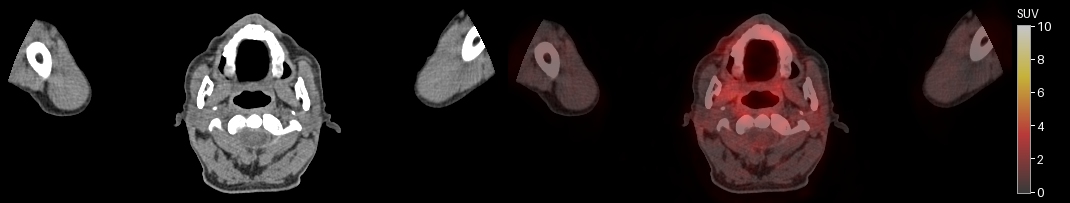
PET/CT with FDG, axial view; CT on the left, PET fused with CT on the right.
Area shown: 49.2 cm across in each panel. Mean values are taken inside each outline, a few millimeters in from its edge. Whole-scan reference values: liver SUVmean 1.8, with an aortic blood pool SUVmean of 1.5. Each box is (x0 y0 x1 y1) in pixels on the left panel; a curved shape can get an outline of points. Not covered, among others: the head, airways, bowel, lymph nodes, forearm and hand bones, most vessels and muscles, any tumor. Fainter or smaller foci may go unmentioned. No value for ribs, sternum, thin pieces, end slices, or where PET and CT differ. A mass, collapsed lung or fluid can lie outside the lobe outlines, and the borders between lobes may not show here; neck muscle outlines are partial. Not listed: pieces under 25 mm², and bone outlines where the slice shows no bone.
Level of the upper cervical spine.
Left humerus, (462 28 483 59), mean SUV 0.8. Right humerus (26 41 50 76): mean SUV 0.8. Cervical vertebrae (parts of two levels) at (228 115 240 133) and (263 115 300 134) and (248 115 260 127) and (209 118 220 129).
A focus of increased uptake lies at the level of the upper neck, right of the midline, in front of the spine, at (207 68 241 117); SUV up to 4.0 here. There is a focus of increased uptake at the level of the upper neck, left of the midline, in front of the spine (SUV up to 3.6 here), at (255 73 276 101). Focal uptake at the level of the upper neck, over 4 cm in front of the spine, at (252 28 277 52): SUV up to 3.4 here. Focal uptake at the level of the upper neck, over 4 cm in front of the spine, at (222 41 230 47): SUV up to 2.7 here. There is a focus of increased uptake at the level of the upper neck, near the midline, in front of the spine (SUV up to 2.7 here), at (241 83 250 86).